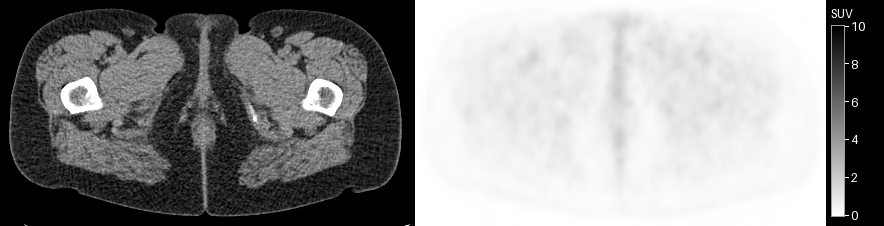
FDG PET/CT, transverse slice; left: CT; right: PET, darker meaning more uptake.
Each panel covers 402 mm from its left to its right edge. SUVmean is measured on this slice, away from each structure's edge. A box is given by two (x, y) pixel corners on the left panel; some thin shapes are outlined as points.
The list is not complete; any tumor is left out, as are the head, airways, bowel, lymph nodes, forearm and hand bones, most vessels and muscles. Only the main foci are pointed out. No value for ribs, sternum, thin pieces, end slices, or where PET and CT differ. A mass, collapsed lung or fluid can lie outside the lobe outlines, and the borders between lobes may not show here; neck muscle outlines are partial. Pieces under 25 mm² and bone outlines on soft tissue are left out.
Level of the upper thighs, below the pelvic bones.
On this slice:
- Left gluteus maximus: (242, 125)-(349, 186); SUVmean about 0.5
- Right gluteus maximus: (55, 124)-(164, 180); SUVmean about 0.5
- Left ischium: (252, 110)-(257, 121)
- Left femur: (301, 78)-(342, 115); SUVmean about 0.9
- Right femur: (61, 77)-(102, 113); SUVmean about 0.8